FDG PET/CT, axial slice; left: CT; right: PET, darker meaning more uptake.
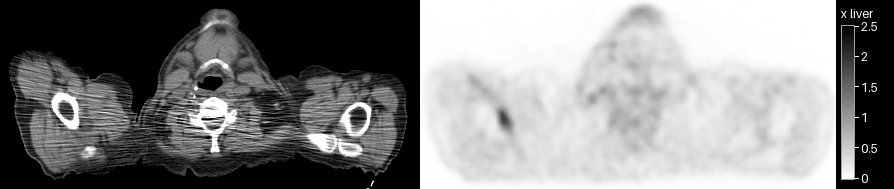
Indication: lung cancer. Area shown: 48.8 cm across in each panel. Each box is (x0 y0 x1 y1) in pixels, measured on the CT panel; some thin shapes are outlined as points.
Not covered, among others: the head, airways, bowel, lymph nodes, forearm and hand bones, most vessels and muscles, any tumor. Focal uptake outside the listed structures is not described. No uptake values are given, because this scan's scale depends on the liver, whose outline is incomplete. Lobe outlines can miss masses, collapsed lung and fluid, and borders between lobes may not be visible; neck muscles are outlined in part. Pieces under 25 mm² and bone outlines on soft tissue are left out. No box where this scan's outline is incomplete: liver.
The slice passes through the middle of the neck.
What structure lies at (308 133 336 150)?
Left clavicle.
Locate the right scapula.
At (87 148 93 153).
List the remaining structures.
Left scapula: (337 137 360 155)
Left humerus: (342 102 370 136)
Right humerus: (52 93 78 128)
Right deep back muscles (part): (183 131 204 151)
Left deep back muscles (part): (223 129 242 148)
Cervical vertebrae (parts of two levels): (202 97 222 107) and outline 223,103 227,113 236,111 235,118 217,135 218,150 211,151 211,135 201,126 193,124 190,115 197,115 202,108 216,110